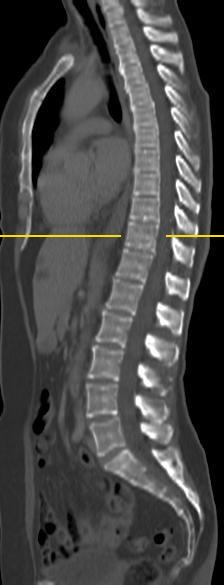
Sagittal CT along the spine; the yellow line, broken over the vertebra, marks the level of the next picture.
The line runs through the body of T11.
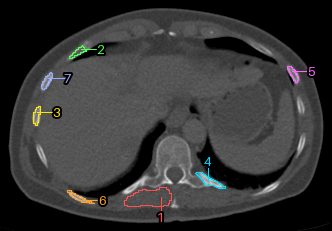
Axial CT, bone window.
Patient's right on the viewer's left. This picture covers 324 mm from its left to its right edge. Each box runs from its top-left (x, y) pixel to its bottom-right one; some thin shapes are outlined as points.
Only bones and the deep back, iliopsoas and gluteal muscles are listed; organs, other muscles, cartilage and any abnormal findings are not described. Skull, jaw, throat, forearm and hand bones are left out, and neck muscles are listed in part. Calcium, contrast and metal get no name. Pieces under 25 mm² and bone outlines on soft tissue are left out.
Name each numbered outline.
1: right deep back muscles
2: right 6th rib
3: right 8th rib
4: left 11th rib
5: left 7th rib
6: right 10th rib
7: right 7th rib
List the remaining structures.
T11 vertebra: (146, 135) to (203, 188)
Left 6th rib: (247, 39) to (271, 54)
Left 8th rib: (298, 96) to (303, 112)
Left 9th rib: (296, 133) to (305, 155)
Left 10th rib: (255, 181) to (280, 194)
Right 9th rib: (36, 144) to (46, 165)
Right 11th rib: (121, 174) to (150, 194)
Left deep back muscles: (179, 187) to (231, 206)